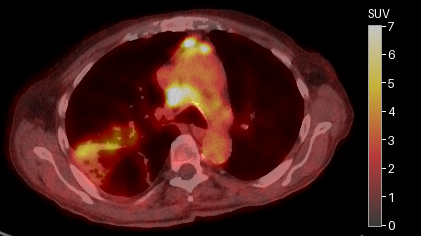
PET/CT with FDG, transverse slice; PET fused with CT.
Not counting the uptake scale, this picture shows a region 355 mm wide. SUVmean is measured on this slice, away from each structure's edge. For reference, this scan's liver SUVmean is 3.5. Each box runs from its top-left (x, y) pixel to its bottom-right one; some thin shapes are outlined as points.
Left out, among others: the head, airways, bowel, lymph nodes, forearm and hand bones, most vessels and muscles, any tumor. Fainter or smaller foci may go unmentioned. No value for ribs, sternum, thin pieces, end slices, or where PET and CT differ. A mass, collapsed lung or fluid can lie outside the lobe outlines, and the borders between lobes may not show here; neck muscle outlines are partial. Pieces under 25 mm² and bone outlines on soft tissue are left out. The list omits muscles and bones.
The slice passes through the chest.
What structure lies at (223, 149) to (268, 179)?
Left lower lobe, SUVmean 0.8, well below the liver.
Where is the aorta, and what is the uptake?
At (180, 49) to (225, 90) and (203, 126) to (231, 163); SUVmean 3.2, similar to the liver.
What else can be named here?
Right lower lobe: (98, 126) to (179, 196); SUVmean 1.1, well below the liver
Left upper lobe: (209, 31) to (303, 171); SUVmean 0.7, well below the liver
Right upper lobe: (66, 32) to (183, 147); SUVmean 0.7, well below the liver
Focal uptake in the chest, near the midline, next to the right upper lobe, at (166, 84) to (200, 106): peak above SUV 7, the top of the scale. A focus of increased uptake lies in the chest, near the midline, next to the aorta and the right upper lobe, at (182, 38) to (208, 52); peak above SUV 7, the top of the scale. A focus of increased uptake lies in the chest, right of the midline, at (80, 148) to (89, 154); peak SUV 5.2 in this picture.